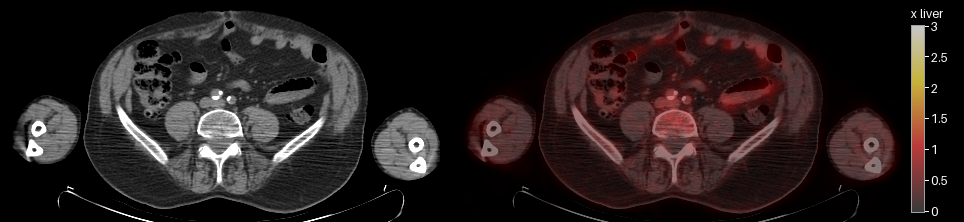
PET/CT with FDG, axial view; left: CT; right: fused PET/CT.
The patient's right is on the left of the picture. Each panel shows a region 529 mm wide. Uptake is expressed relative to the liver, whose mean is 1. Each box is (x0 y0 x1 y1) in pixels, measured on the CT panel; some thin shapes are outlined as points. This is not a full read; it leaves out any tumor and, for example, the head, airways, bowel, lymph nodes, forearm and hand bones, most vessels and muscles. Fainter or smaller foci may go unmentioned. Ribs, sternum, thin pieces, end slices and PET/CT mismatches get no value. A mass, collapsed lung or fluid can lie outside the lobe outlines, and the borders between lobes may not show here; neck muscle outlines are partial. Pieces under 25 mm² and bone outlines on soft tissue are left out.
Lower abdomen, at the iliac crests.
Outlined structures:
Left common iliac artery: (227 96 236 104)
Right common iliac artery: (210 90 221 99)
Left common iliac vein: (212 100 224 106)
Right common iliac vein: (200 98 212 107)
Left paraspinal muscles: (225 156 271 192); about 0.2 x liver
Right paraspinal muscles: (168 155 214 190); about 0.2 x liver
Right gluteus medius: (130 140 150 159)
Left psoas muscle: (246 107 276 140); about 0.2 x liver
Right psoas muscle: (165 102 196 139); about 0.3 x liver
Left iliac bone: outline 320,119 321,126 308,140 285,158 278,162 273,161 275,155 288,143
Right iliac bone: outline 117,107 161,149 166,157 165,163 160,162 128,131 119,117
Vertebra: (197 109 241 138) and outline 233,145 237,151 223,161 220,170 221,179 217,182 218,172 215,162 209,157 202,156 201,152 207,148 216,155 220,155; about 0.7 x liver